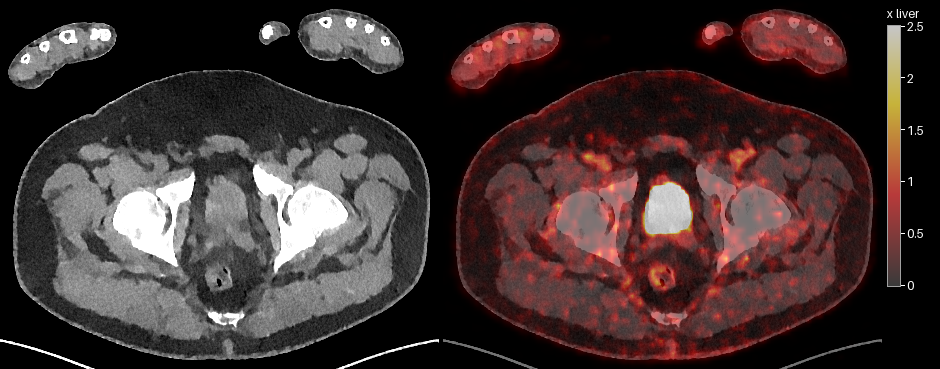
18F-FDG PET/CT, transverse slice; CT on the left, PET fused with CT on the right.
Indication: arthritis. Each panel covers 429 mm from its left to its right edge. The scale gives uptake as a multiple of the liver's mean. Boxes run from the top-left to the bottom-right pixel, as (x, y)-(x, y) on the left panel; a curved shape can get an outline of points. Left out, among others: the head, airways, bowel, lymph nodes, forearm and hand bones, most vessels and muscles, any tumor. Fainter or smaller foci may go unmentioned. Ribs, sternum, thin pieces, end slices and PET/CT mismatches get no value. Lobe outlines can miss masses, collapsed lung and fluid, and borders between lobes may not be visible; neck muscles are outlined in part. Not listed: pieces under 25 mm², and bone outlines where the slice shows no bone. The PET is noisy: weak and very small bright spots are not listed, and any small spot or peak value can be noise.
Pelvis.
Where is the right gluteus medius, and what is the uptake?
At (55, 202)-(106, 271); mean uptake 0.4 times the liver's.
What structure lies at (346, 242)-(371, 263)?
Left gluteus medius, mean uptake 0.4 times the liver's.
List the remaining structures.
Left iliopsoas: (306, 151)-(345, 194); mean uptake 0.2 times the liver's
Sacrum: (210, 313)-(240, 325)
Right femur: (112, 190)-(165, 240); mean uptake 0.2 times the liver's
Left femoral artery: (303, 148)-(311, 157)
Right femoral vein: (152, 155)-(168, 170)
Left hip bone around the acetabulum: outline (253, 160) (258, 161) (262, 170) (291, 187) (291, 194) (281, 212) (284, 219) (294, 221) (302, 229) (314, 233) (315, 237) (312, 245) (293, 255) (277, 271) (273, 264) (282, 245) (278, 201) (259, 191) (250, 173); mean uptake 0.4 times the liver's
Right hip bone around the acetabulum: outline (192, 172) (195, 172) (195, 182) (191, 196) (179, 203) (175, 212) (172, 251) (177, 266) (173, 266) (157, 255) (136, 248) (133, 240) (149, 237) (170, 217) (169, 206) (156, 197) (156, 190) (177, 183); mean uptake 0.4 times the liver's
Right gluteus minimus: outline (94, 221) (112, 241) (128, 248) (133, 254) (130, 257) (123, 257) (107, 247) (94, 234) (92, 230)
Right iliopsoas: (111, 158)-(148, 183); mean uptake 0.4 times the liver's
Left femoral vein: (288, 150)-(302, 166)
Right femoral artery: (141, 153)-(153, 163)
Left femur: (288, 184)-(350, 236); mean uptake 0.2 times the liver's
Right gluteus maximus: (58, 267)-(203, 338); mean uptake 0.3 times the liver's
Left gluteus maximus: (248, 255)-(388, 334); mean uptake 0.3 times the liver's
Urinary bladder: (205, 178)-(246, 228); peak above 2.5 times the liver's mean, the top of the scale